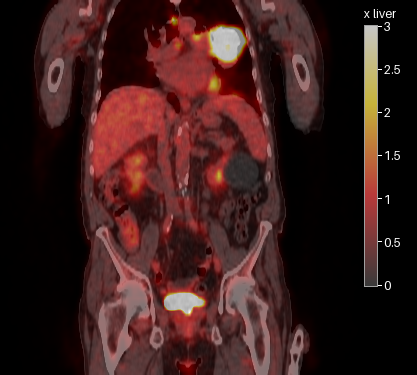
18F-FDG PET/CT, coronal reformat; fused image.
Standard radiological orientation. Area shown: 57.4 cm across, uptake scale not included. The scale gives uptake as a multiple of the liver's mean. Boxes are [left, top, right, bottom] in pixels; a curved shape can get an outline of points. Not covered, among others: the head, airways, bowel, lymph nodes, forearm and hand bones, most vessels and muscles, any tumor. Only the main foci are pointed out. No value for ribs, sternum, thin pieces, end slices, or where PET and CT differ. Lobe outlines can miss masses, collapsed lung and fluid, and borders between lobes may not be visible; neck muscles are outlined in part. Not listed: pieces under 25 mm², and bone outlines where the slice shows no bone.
The plane lies in the middle of the trunk.
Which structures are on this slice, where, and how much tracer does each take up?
| Structure | Location | Uptake |
|---|---|---|
| left adrenal | [198, 131, 203, 140] and [195, 125, 197, 133] | - |
| bladder | [167, 294, 202, 302] | peak above the display maximum of 3 x liver |
| left kidney | [207, 159, 224, 183] | about 1.4 x liver |
| right kidney | [125, 156, 146, 183] | - |
| liver | [93, 84, 166, 177] and [167, 106, 174, 124] | here 1.1 times the whole liver's mean |
| lower lobe of the left lung | [216, 59, 259, 111] | about 0.5 x liver |
| lower lobe of the right lung | outline 150,69 153,69 158,81 155,86 144,86 143,83 121,83 120,86 112,86 111,90 105,93 101,102 99,102 101,84 106,78 114,78 115,75 147,75 and [168, 94, 178, 111] | about 0.3 x liver |
| middle lobe of the right lung | [102, 53, 152, 80] | about 0.2 x liver |
| upper lobe of the left lung | [179, 0, 243, 30] and [239, 47, 249, 58] | about 0.2 x liver |
| upper lobe of the right lung | [103, 0, 173, 58] | about 0.2 x liver |
| pancreas | [208, 134, 234, 149] | about 0.6 x liver |
| spleen | outline 215,97 240,97 244,103 251,106 256,118 259,119 263,131 265,155 262,161 252,155 243,131 240,130 232,118 225,115 224,111 203,111 203,103 207,103 208,100 214,100 | about 0.8 x liver |
| stomach with its contents | [196, 112, 221, 127] | about 0.7 x liver |
| heart muscle | [209, 81, 214, 90] | up to 2.3 x liver |
| left atrium | [161, 56, 208, 93] | about 0.8 x liver |
| aorta | [175, 122, 189, 190] and [179, 19, 195, 30] | about 0.7 x liver |
| left iliac artery | [184, 194, 196, 230] and [214, 256, 217, 261] | - |
| right iliac artery | [163, 212, 172, 230] and [152, 256, 155, 265] | - |
| left common iliac vein | [174, 203, 181, 215] | - |
| left iliac vein | [215, 262, 220, 271] | - |
| right common iliac vein | [167, 203, 173, 215] | - |
| right iliac vein | [153, 262, 157, 271] | - |
| IVC | [156, 116, 176, 205] and [167, 103, 169, 111] | about 0.7 x liver |
| portal or splenic vein | [208, 131, 221, 136] | - |
| pulmonary artery | [150, 47, 177, 58] and [191, 34, 205, 49] | about 0.7 x liver away from the focus |
| left gluteus medius | [265, 234, 277, 290] | about 0.2 x liver |
| right gluteus medius | [86, 244, 102, 302] | about 0.3 x liver |
| left gluteus minimus | [255, 250, 267, 293] | about 0.3 x liver |
| right gluteus minimus | [100, 244, 116, 296] | about 0.3 x liver |
| left iliopsoas muscle | outline 213,225 223,231 231,250 248,250 254,240 256,231 258,231 253,249 250,249 247,255 241,261 238,261 235,268 231,268 230,271 223,271 220,259 217,258 210,236 | about 0.2 x liver |
| right iliopsoas muscle | [113, 225, 157, 274] | about 0.3 x liver |
| left iliac bone and acetabulum | outline 261,222 269,222 271,227 267,231 261,244 261,249 250,269 254,283 250,283 249,286 243,286 242,283 234,286 226,297 227,305 230,306 231,311 227,311 226,308 219,311 222,278 227,272 236,269 251,250 256,249 260,236 | about 0.5 x liver |
| left ischium | [210, 325, 220, 343] | - |
| right iliac bone and acetabulum | outline 97,228 107,228 108,240 114,252 126,262 127,266 130,266 135,272 141,272 142,275 148,278 154,306 153,321 150,315 147,318 142,318 141,312 145,308 142,296 139,296 134,290 128,290 127,293 119,290 121,275 115,268 115,262 101,237 97,236 | about 0.6 x liver |
| right ischium | [150, 328, 162, 346] | about 0.3 x liver |
| left femur | [226, 284, 269, 374] | about 0.2 x liver |
| right femur | [98, 287, 146, 374] | about 0.3 x liver |
| left humerus | [292, 53, 308, 90] | about 0.3 x liver |
| right humerus | [48, 59, 62, 93] | about 0.3 x liver |
| left scapula | [261, 0, 273, 11] | - |
| right scapula | [79, 0, 91, 15] | - |
| vertebra | [171, 0, 178, 5] | - |
| right ribs | [108, 9, 113, 21] and [102, 31, 105, 40] and [99, 50, 102, 58] and [97, 69, 101, 80] and [96, 91, 100, 102] and [91, 112, 96, 124] and [90, 141, 92, 152] and [90, 166, 92, 174] | - |
| left ribs | [236, 6, 242, 18] and [245, 28, 249, 40] and [250, 47, 253, 55] and [252, 69, 255, 80] and [256, 91, 261, 102] and [263, 112, 267, 127] and [268, 144, 270, 155] and [266, 172, 270, 180] | - |
On PET there is increased uptake at [164, 294, 204, 315], in or next to the bladder (peak above the display maximum of 3 x liver). On PET there is increased uptake at [218, 172, 219, 177], in or next to the left kidney (up to 2.1 x liver).
An area of increased uptake lies in the chest, left of the midline, next to the upper lobe of the left lung, covering [206, 25, 247, 61]; peak above the display maximum of 3 x liver. A focus of increased uptake lies in the chest, near the midline, next to the upper lobe of the right lung and the aorta, at [171, 16, 177, 24]; up to 2.7 x liver. There is a focus of increased uptake in the pulmonary artery (up to 2.1 x liver), at [195, 34, 198, 40]. A focus of increased uptake lies in the chest, near the midline, at [178, 44, 180, 46]; up to 1.8 x liver.